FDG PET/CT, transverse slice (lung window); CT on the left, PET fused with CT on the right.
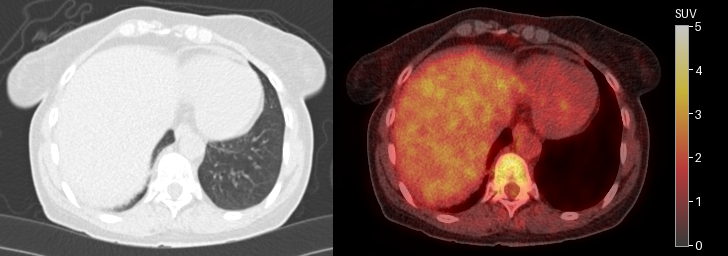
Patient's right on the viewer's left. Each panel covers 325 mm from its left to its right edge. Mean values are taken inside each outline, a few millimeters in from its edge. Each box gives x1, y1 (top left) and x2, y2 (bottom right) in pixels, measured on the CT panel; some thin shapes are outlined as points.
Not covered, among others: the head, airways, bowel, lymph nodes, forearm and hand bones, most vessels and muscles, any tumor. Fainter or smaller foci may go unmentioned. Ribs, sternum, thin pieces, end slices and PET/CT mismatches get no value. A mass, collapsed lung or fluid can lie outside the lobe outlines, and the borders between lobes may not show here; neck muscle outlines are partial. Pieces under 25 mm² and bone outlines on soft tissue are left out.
Level of the lung bases and upper abdomen.
[{"structure": "liver", "location": "x1=57 y1=45 x2=179 y2=206", "uptake": "SUVmean 2.4"}, {"structure": "left lower lobe", "location": "x1=197 y1=112 x2=284 y2=209", "uptake": "SUVmean 0.4"}, {"structure": "right lower lobe", "location": "x1=151 y1=130 x2=175 y2=161 and x1=114 y1=189 x2=146 y2=211"}, {"structure": "left upper lobe", "location": "outline 250,62 264,73 275,88 283,115 262,111 264,85"}, {"structure": "myocardium", "location": "outline 236,65 255,73 261,85 260,103 249,123 238,134 211,137 197,123 197,101 217,76", "uptake": "SUVmean 1.5"}, {"structure": "left ventricle", "location": "x1=207 y1=73 x2=255 y2=126", "uptake": "SUVmean 1.6"}, {"structure": "right ventricle", "location": "x1=180 y1=55 x2=235 y2=101", "uptake": "SUVmean 1.4"}, {"structure": "aorta", "location": "x1=179 y1=133 x2=204 y2=157", "uptake": "SUVmean 1.7"}, {"structure": "inferior vena cava", "location": "x1=154 y1=116 x2=172 y2=131"}, {"structure": "left deep back muscles", "location": "x1=179 y1=205 x2=226 y2=231", "uptake": "SUVmean 1.0"}, {"structure": "right deep back muscles", "location": "x1=122 y1=207 x2=170 y2=231", "uptake": "SUVmean 1.1"}, {"structure": "sternum", "location": "x1=161 y1=28 x2=170 y2=34"}, {"structure": "vertebrae (parts of two levels)", "location": "x1=154 y1=153 x2=193 y2=201 and x1=165 y1=199 x2=187 y2=215", "uptake": "SUVmean 3.3"}, {"structure": "right ribs", "location": "x1=62 y1=65 x2=75 y2=83 and x1=50 y1=108 x2=56 y2=124 and x1=51 y1=144 x2=56 y2=163 and x1=62 y1=182 x2=76 y2=204 and x1=146 y1=183 x2=157 y2=200 and x1=99 y1=215 x2=119 y2=221"}, {"structure": "left ribs", "location": "x1=268 y1=73 x2=281 y2=87 and x1=284 y1=108 x2=290 y2=124 and x1=284 y1=142 x2=289 y2=161 and x1=267 y1=182 x2=280 y2=204 and x1=192 y1=184 x2=200 y2=197 and x1=225 y1=212 x2=241 y2=218"}]